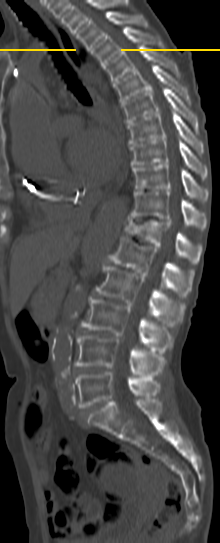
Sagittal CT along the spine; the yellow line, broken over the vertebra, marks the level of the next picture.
The slice is at T4.
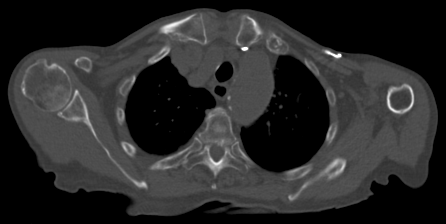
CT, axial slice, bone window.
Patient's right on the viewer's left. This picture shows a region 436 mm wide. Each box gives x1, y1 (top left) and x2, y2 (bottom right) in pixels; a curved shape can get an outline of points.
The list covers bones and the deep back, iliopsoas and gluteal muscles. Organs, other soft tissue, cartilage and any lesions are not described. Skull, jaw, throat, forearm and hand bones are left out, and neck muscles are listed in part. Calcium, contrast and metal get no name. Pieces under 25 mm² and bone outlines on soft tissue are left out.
Anatomy:
Part of T3: x1=212 y1=107 x2=223 y2=112
T4 vertebra: x1=200 y1=113 x2=236 y2=144
Part of T5: x1=183 y1=145 x2=248 y2=175
Left 1st rib: x1=267 y1=34 x2=288 y2=53
Left 2nd rib: x1=304 y1=60 x2=319 y2=75
Left 3rd rib: x1=326 y1=90 x2=334 y2=106
Left 4th rib: x1=326 y1=123 x2=336 y2=144
Left 5th rib: x1=283 y1=165 x2=311 y2=179 and x1=232 y1=142 x2=252 y2=164
Right 1st rib: x1=147 y1=47 x2=170 y2=64
Right 2nd rib: x1=120 y1=76 x2=134 y2=96
Right 3rd rib: x1=117 y1=108 x2=123 y2=124
Right 4th rib: x1=121 y1=142 x2=136 y2=156
Right 5th rib: outline 197,137 201,142 200,147 189,153 176,167 151,169 152,165 164,157 177,154 190,146
Left clavicle: x1=235 y1=15 x2=267 y2=45
Right clavicle: x1=157 y1=14 x2=206 y2=43
Left humerus: x1=386 y1=83 x2=414 y2=114
Right humerus: x1=21 y1=59 x2=72 y2=111
Left scapula: outline 336,155 345,158 340,174 326,182 324,179 315,181 295,199 289,198 289,194 296,192
Right scapula: outline 74,88 87,105 98,139 128,174 146,182 145,187 136,185 120,169 85,123 67,120 57,113 68,102 and x1=75 y1=57 x2=91 y2=72
Left deep back muscles: x1=220 y1=168 x2=250 y2=187
Right deep back muscles: x1=180 y1=167 x2=210 y2=186